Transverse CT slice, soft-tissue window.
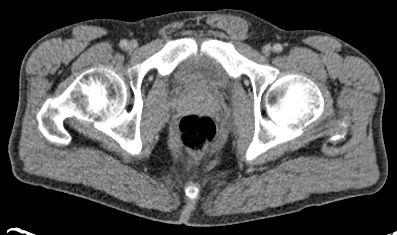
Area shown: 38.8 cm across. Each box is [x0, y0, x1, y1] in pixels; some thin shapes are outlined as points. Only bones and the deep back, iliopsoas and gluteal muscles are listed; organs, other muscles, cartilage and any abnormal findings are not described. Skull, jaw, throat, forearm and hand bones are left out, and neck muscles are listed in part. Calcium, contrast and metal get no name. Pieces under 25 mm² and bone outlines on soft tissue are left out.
Pelvis.
Left hip bone at outline 206,40 230,43 238,54 251,62 277,69 276,78 260,94 260,110 266,119 271,120 270,116 281,125 299,129 299,135 272,145 254,158 246,158 255,130 252,85 244,76 229,75 213,59 201,55 201,45. The right hip bone is at outline 177,39 193,40 196,50 170,73 161,75 152,68 142,77 139,86 142,99 140,150 128,152 95,123 117,116 124,109 128,113 134,107 135,96 128,69 144,63 159,53 166,43. Coccyx or lowest sacrum at [186, 185, 197, 198]. The left femur is at [266, 74, 323, 131]. The right femur is at [37, 67, 126, 143]. Left gluteus maximus: [214, 148, 371, 212]. Right gluteus maximus at [24, 140, 170, 209]. The left gluteus medius is at [332, 142, 350, 153]. Left iliopsoas at [280, 48, 321, 72]. The right iliopsoas is at [80, 43, 114, 62].